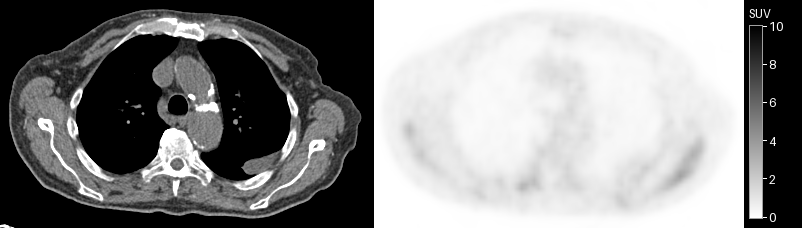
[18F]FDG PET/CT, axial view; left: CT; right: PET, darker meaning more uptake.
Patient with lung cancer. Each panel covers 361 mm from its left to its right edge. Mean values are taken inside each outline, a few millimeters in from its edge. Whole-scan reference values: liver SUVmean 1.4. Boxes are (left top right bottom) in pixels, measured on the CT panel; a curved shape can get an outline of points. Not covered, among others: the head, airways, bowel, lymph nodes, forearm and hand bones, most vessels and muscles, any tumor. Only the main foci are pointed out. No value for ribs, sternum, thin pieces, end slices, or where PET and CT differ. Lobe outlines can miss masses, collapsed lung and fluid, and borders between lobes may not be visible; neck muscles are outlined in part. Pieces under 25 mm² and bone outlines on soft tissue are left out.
Chest.
[{"structure": "lower lobe of the left lung", "location": "(201 151 254 179)"}, {"structure": "upper lobe of the left lung", "location": "(200 40 289 165)", "uptake": "mean SUV 0.3, well below the liver"}, {"structure": "upper lobe of the right lung", "location": "(77 35 176 171)", "uptake": "mean SUV 0.3, well below the liver"}, {"structure": "aorta", "location": "(175 57 211 99) and (190 111 222 148)", "uptake": "mean SUV 1.1, below the liver"}, {"structure": "left paraspinal muscles", "location": "(180 179 211 198)", "uptake": "mean SUV 1.3"}, {"structure": "right paraspinal muscles", "location": "(140 175 171 194)", "uptake": "mean SUV 1.9 away from the focus"}, {"structure": "left scapula", "location": "outline 316,139 323,140 324,146 322,149 316,150 310,155 308,164 301,175 289,185 275,191 270,196 265,206 251,208 251,205 267,197 276,189 290,182 297,176 307,162 310,143"}, {"structure": "right scapula", "location": "outline 40,118 48,119 52,123 52,143 63,161 85,186 99,193 101,199 80,192 77,178 53,151 50,133 39,126"}, {"structure": "sternum", "location": "(167 19 205 40)"}, {"structure": "vertebrae (parts of two levels)", "location": "outline 172,129 176,129 181,137 188,138 191,164 208,177 208,184 204,185 191,174 158,173 144,181 144,172 163,161 160,141 169,132 173,134 and (178 131 186 137) and (174 180 179 193)", "uptake": "mean SUV 1.5"}, {"structure": "right ribs", "location": "(113 32 131 48) and (70 89 82 108) and (67 118 77 137) and outline 79,150 85,152 102,172 112,179 111,181 101,178 90,171 81,161 78,154 and (151 151 160 165)"}, {"structure": "left ribs", "location": "(232 31 262 57) and (287 95 297 116) and (280 131 294 159) and (194 153 212 177) and (235 171 271 190)"}]
Focal uptake in the chest, left of the midline, next to the left scapula, at (294 148 325 185): SUV up to 3.6 here. There is a focus of increased uptake in the right paraspinal muscles (SUV up to 2.8 here), at (146 183 153 189).